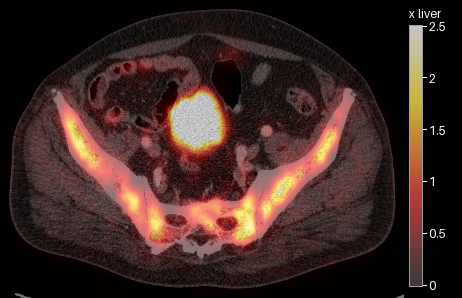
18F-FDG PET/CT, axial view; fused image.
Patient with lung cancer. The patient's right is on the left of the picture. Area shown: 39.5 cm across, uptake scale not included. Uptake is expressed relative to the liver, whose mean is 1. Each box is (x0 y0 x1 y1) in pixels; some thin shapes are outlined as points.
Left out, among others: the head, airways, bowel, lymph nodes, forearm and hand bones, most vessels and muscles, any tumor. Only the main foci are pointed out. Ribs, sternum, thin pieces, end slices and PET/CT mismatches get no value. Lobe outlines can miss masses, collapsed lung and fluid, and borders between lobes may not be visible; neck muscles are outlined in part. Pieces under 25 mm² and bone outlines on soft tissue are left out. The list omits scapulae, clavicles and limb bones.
Pelvic level.
Outlined structures:
- Left iliac artery: (260 125 272 136)
- Right iliac artery: (142 136 150 147)
- Left iliac vein: (247 143 259 158)
- Right iliac vein: (148 143 159 156)
- Left paraspinal muscles: (219 251 235 263)
- Right paraspinal muscles: (170 250 192 261)
- Left gluteus maximus: (251 205 367 266); about 0.1 x liver
- Right gluteus maximus: outline 33,194 57,207 78,211 136,237 146,247 149,261 136,264 115,253 48,232 31,215 30,197; about 0.1 x liver
- Left gluteus medius: outline 364,128 372,131 378,150 363,192 339,204 290,218 297,203 344,164 357,134; about 0.2 x liver
- Right gluteus medius: outline 36,123 42,128 47,146 59,164 102,199 112,203 115,207 113,213 106,215 73,201 59,201 34,186 28,167 28,131; about 0.2 x liver
- Left gluteus minimus: outline 353,108 363,117 364,127 353,139 343,164 328,172 336,156 348,111 and (314 173 326 181); about 0.2 x liver
- Right gluteus minimus: outline 50,110 58,119 65,146 95,179 98,187 80,178 57,155 43,126 43,117; about 0.2 x liver
- Left iliopsoas muscle: outline 334,99 339,100 338,107 312,149 295,161 277,164 265,149 265,140 279,131 291,137 303,136 324,115; about 0.3 x liver
- Right iliopsoas muscle: (80 111 136 159); about 0.3 x liver
- Left pelvic bone: outline 345,90 353,94 353,101 332,161 308,179 276,214 264,233 257,235 256,214 265,189 265,173 295,162 313,149 336,113; about 1.2 x liver
- Right pelvic bone: outline 57,93 78,114 96,144 124,163 141,180 146,202 144,233 140,233 130,214 108,195 71,153 59,108 54,101; about 1.1 x liver
- Sacrum: (143 176 264 258); about 1.2 x liver
There is also increased uptake at (171 93 219 147) (peak above the display maximum of 2.5 x liver).